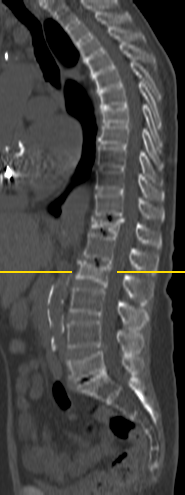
Sagittal CT along the spine; the yellow line, broken over the vertebra, marks the level of the next picture.
The slice is at L2.
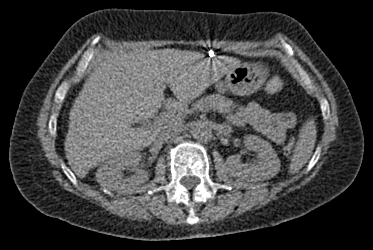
Axial CT, soft-tissue window.
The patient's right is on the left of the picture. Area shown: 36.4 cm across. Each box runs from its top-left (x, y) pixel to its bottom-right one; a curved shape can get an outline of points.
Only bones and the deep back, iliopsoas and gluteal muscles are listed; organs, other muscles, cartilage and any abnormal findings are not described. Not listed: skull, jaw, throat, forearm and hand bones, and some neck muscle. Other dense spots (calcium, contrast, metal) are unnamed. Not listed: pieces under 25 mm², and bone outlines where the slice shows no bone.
[{"structure": "part of L1", "location": "(177, 191) to (187, 202) and (188, 211) to (198, 222) and (196, 191) to (205, 201)"}, {"structure": "L2 vertebra", "location": "outline (182, 143) (202, 146) (207, 157) (208, 179) (230, 188) (219, 187) (213, 196) (206, 196) (204, 191) (196, 190) (202, 181) (200, 177) (189, 173) (178, 180) (185, 190) (177, 191) (172, 201) (162, 188) (154, 190) (168, 185) (173, 179) (171, 151)"}, {"structure": "left deep back muscles", "location": "(200, 189) to (262, 221)"}, {"structure": "right deep back muscles", "location": "(117, 196) to (184, 222)"}, {"structure": "left psoas", "location": "(214, 152) to (227, 178)"}, {"structure": "right psoas", "location": "(156, 159) to (164, 181)"}, {"structure": "right ribs", "location": "(56, 92) to (62, 99) and (49, 115) to (56, 131) and (62, 163) to (75, 182)"}, {"structure": "left ribs", "location": "(322, 103) to (329, 116) and (308, 148) to (319, 168)"}]